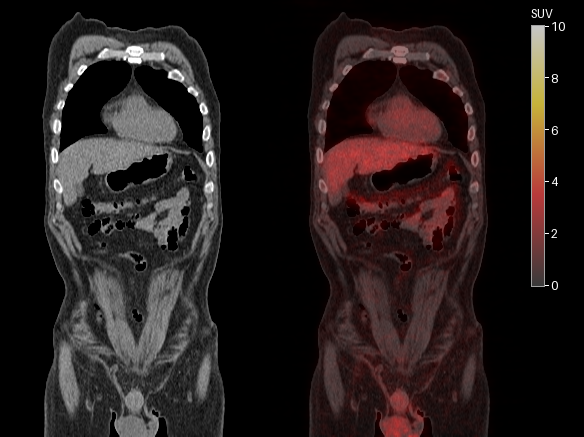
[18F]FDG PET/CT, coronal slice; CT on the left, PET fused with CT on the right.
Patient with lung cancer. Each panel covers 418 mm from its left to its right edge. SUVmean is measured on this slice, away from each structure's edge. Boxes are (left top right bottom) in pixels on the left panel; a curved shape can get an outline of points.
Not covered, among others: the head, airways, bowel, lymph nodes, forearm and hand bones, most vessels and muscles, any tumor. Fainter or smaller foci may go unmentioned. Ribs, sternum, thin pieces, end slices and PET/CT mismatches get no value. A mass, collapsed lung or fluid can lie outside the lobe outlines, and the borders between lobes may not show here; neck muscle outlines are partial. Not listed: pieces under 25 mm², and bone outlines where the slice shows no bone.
The plane lies in the front part of the trunk.
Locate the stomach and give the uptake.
At (105 150 171 192); SUVmean about 0.5.
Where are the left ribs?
At (169 69 183 83) and (186 88 196 97) and (199 103 206 113) and (202 128 208 140) and (205 152 212 166) and (207 182 212 190).
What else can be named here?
Right middle lobe: (61 94 114 147); SUVmean about 0.4
Right upper lobe: (69 62 129 95); SUVmean about 0.5
Left ventricle: (152 113 173 138); SUVmean about 1.7
Liver: (58 139 161 205); SUVmean about 2.7
Gallbladder: (74 184 82 196)
Right ventricle: (111 92 157 142); SUVmean about 1.6
Sternum: (124 45 144 63)
Myocardium: outline 152,107 165,109 173,116 177,126 177,132 173,140 162,142 146,127 145,116
Right ribs: (98 49 105 57) and (78 66 86 74) and (65 84 72 91) and (58 101 63 108) and (54 120 60 132) and (51 148 57 162) and (54 180 61 190)
Left upper lobe: (135 68 201 149); SUVmean about 0.4